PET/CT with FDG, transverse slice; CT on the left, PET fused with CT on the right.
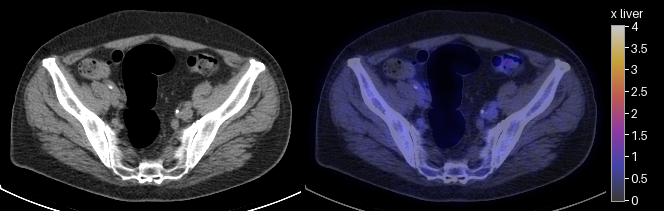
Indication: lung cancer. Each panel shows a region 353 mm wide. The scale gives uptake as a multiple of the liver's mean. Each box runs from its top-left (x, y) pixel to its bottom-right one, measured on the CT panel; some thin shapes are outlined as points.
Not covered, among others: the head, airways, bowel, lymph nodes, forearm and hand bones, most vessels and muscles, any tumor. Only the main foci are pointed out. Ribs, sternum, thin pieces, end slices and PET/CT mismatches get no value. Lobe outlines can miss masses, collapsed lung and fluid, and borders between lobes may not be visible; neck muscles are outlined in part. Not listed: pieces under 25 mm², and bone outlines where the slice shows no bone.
The slice passes through the pelvis.
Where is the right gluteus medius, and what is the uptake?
Outline (32, 82) (36, 84) (47, 109) (85, 138) (88, 145) (79, 144) (62, 134) (40, 129) (31, 123) (27, 116) (26, 90); mean uptake 0.4 times the liver's.
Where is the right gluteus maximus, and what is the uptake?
Outline (39, 134) (63, 140) (107, 168) (116, 181) (100, 179) (46, 152) (39, 143); mean uptake 0.3 times the liver's.
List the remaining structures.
Right iliac artery: (108, 84) to (118, 95)
Right iliopsoas: (65, 73) to (109, 113); mean uptake 0.4 times the liver's
Left gluteus maximus: (189, 137) to (253, 182); mean uptake 0.3 times the liver's
Left gluteus medius: outline (268, 85) (273, 86) (277, 99) (275, 114) (269, 125) (218, 142) (229, 126) (261, 102); mean uptake 0.3 times the liver's
Right iliac vein: (110, 94) to (118, 106)
Left ilium: outline (251, 60) (261, 63) (264, 69) (255, 77) (243, 105) (218, 126) (201, 157) (190, 167) (189, 150) (196, 134) (195, 124) (231, 96) (250, 69); mean uptake 0.6 times the liver's
Right ilium: outline (48, 58) (54, 59) (75, 97) (103, 123) (108, 162) (101, 160) (82, 123) (59, 101) (52, 76) (42, 62); mean uptake 0.7 times the liver's
Left gluteus minimus: outline (259, 74) (263, 74) (266, 84) (256, 103) (239, 118) (224, 124) (245, 103); mean uptake 0.3 times the liver's
Left iliac vein: (180, 107) to (192, 119)
Left iliac artery: (184, 102) to (190, 106)
Right gluteus minimus: outline (42, 72) (47, 74) (58, 101) (80, 123) (81, 130) (59, 116) (47, 103) (39, 84); mean uptake 0.4 times the liver's
Sacrum: outline (191, 126) (194, 126) (195, 132) (188, 150) (188, 167) (177, 179) (165, 178) (159, 183) (153, 180) (140, 182) (134, 177) (123, 179) (113, 170) (105, 127) (114, 134) (122, 166) (135, 169) (143, 162) (160, 162) (168, 171) (178, 164) (175, 153) (182, 144) (184, 131); mean uptake 0.6 times the liver's
Left iliopsoas: outline (245, 66) (245, 74) (215, 110) (203, 114) (192, 104) (192, 94) (197, 86) (207, 83) (217, 88); mean uptake 0.3 times the liver's